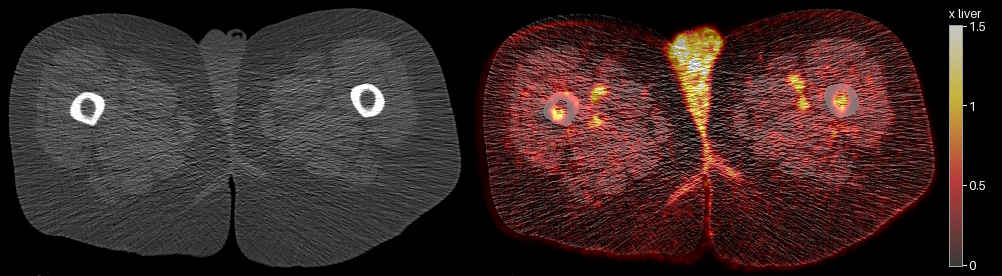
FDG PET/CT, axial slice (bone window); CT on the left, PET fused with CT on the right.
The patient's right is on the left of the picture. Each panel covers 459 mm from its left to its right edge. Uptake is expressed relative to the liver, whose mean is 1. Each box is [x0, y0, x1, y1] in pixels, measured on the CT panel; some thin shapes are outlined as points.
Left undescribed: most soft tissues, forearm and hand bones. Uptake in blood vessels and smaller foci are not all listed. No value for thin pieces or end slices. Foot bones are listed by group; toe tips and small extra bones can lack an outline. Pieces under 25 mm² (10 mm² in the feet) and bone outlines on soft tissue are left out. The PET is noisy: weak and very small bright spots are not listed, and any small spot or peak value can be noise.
Thighs.
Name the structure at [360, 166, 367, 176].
Left gluteus maximus.
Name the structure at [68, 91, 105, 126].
Right femur, about 0.3 x liver.
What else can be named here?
Left femur: [349, 82, 385, 118]; about 0.5 x liver
An area of increased uptake lies between the thighs, covering [194, 28, 248, 136]; peak above the display maximum of 1.5 x liver.